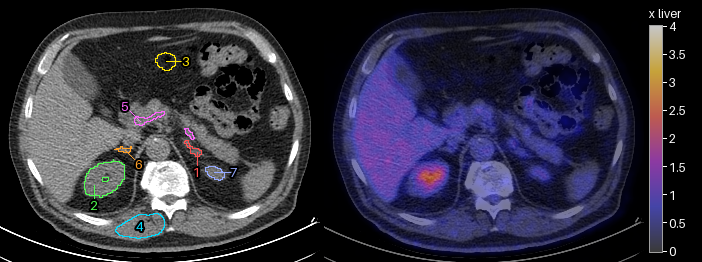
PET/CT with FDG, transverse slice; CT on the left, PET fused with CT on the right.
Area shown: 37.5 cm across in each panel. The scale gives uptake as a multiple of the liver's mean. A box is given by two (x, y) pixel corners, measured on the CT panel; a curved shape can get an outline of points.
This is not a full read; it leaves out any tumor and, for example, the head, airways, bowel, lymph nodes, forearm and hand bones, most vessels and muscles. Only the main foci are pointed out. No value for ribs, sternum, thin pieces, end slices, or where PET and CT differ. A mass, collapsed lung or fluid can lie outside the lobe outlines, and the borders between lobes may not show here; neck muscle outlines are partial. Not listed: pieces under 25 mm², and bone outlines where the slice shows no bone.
Abdominal level.
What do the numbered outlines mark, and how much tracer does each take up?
1: left adrenal gland
2: right kidney, mean uptake 1.5 times the liver's
3: stomach
4: right deep back muscles, mean uptake 0.5 times the liver's
5: portal and splenic vein
6: right adrenal gland
7: left kidney
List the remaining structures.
Gallbladder: (62, 54)-(98, 98); mean uptake 0.6 times the liver's
Liver: (29, 47)-(129, 200); mean uptake on this slice 1.1 times the whole liver's mean
Pancreas: outline (153, 99) (157, 99) (172, 111) (192, 117) (198, 125) (206, 127) (209, 135) (229, 143) (238, 152) (234, 162) (223, 160) (205, 148) (195, 138) (195, 132) (182, 124) (174, 113) (166, 120) (151, 121) (163, 116) (164, 110) (155, 111) (146, 117) (139, 116) (140, 109); mean uptake 0.7 times the liver's
Spleen: (241, 161)-(275, 200); mean uptake 0.5 times the liver's
Aorta: (145, 137)-(170, 160); mean uptake 0.8 times the liver's
Inferior vena cava: (122, 131)-(140, 145)
Left deep back muscles: (174, 211)-(224, 234); mean uptake 0.4 times the liver's
Vertebra: (144, 162)-(188, 195) and (152, 201)-(185, 217)
Right ribs: (25, 98)-(31, 117) and (28, 159)-(40, 182) and (75, 213)-(107, 224)
Left ribs: (285, 85)-(291, 99) and (289, 141)-(297, 163) and (230, 206)-(258, 218)
Increased uptake in or close to the right kidney lies at (96, 170)-(116, 183); peak uptake 2.7 times the liver's mean.